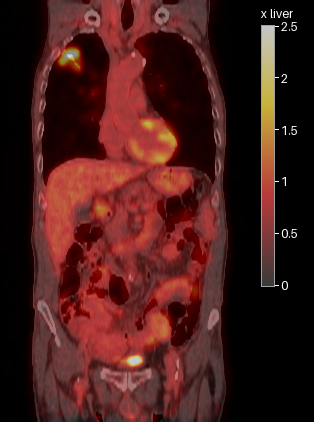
18F-FDG PET/CT, coronal reformat; fused image.
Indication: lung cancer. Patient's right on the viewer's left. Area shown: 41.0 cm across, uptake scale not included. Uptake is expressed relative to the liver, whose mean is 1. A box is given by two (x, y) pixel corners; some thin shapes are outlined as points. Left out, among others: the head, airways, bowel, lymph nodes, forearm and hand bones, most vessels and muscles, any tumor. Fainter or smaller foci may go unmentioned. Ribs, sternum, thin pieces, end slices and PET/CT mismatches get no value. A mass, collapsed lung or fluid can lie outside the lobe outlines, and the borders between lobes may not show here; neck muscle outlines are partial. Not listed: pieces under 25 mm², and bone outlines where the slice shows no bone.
The plane lies in the middle of the trunk.
| Structure | Location | Uptake |
|---|---|---|
| bladder | (118, 350)-(145, 371) | peak above the display maximum of 2.5 x liver |
| gallbladder | (74, 213)-(93, 224) | about 0.4 x liver |
| liver | (45, 159)-(145, 262) | here 1.0 times the whole liver's mean |
| lower lobe of the left lung | (167, 134)-(214, 180) | about 0.2 x liver |
| lower lobe of the right lung | (42, 125)-(104, 180) | about 0.2 x liver |
| middle lobe of the right lung | (45, 109)-(101, 137) | about 0.2 x liver |
| upper lobe of the left lung | (135, 31)-(213, 146) | about 0.2 x liver |
| upper lobe of the right lung | (45, 34)-(108, 115) | about 0.2 x liver |
| pancreas | (122, 181)-(156, 205) and (105, 216)-(125, 243) | about 0.7 x liver |
| spleen | (195, 200)-(213, 233) | about 0.7 x liver |
| stomach with its contents | (148, 166)-(191, 196) | about 1.0 x liver |
| left lobe of the thyroid | (128, 3)-(143, 33) | about 0.7 x liver |
| right lobe of the thyroid | (112, 6)-(121, 30) | - |
| heart muscle | outline (142, 119) (160, 119) (175, 134) (177, 149) (175, 155) (172, 155) (168, 162) (140, 162) (139, 158) (134, 158) (133, 155) (130, 155) (127, 138) (129, 138) (138, 153) (141, 153) (142, 156) (150, 156) (151, 159) (161, 159) (162, 156) (167, 156) (172, 149) (171, 138) (168, 137) (163, 128) (142, 127) (140, 124) | about 1.4 x liver |
| right atrium | (97, 113)-(126, 158) | about 0.8 x liver |
| left ventricle | (128, 125)-(172, 158) | about 0.9 x liver |
| aorta | (109, 56)-(142, 130) and (127, 253)-(134, 277) | about 0.8 x liver |
| left external iliac or femoral artery | (170, 350)-(183, 383) | - |
| right external iliac or femoral artery | (80, 341)-(86, 352) | - |
| right femoral artery | (75, 378)-(80, 390) | - |
| left external iliac or femoral vein | (164, 353)-(175, 387) | about 0.7 x liver |
| right external iliac or femoral vein | (83, 353)-(90, 383) | - |
| portal or splenic vein | (117, 209)-(127, 218) and (140, 203)-(147, 208) | - |
| pulmonary artery | (129, 88)-(145, 112) | about 0.8 x liver |
| left iliopsoas muscle | (187, 325)-(206, 377) | about 0.3 x liver |
| right iliopsoas muscle | (54, 328)-(80, 380) | about 0.3 x liver |
| left pubis | (128, 369)-(150, 390) | about 0.4 x liver |
| left iliac bone | (208, 309)-(218, 327) | - |
| right pubis | (101, 369)-(126, 390) | about 0.5 x liver |
| right iliac bone | outline (39, 300) (44, 300) (49, 309) (49, 315) (51, 316) (55, 333) (50, 330) (48, 322) (45, 321) (44, 316) (37, 308) and (56, 338)-(59, 343) | about 0.3 x liver |
| left clavicle | (155, 9)-(168, 24) | about 0.3 x liver |
| right clavicle | (85, 9)-(98, 27) | about 0.4 x liver |
| right ribs | (81, 28)-(92, 33) and (64, 38)-(71, 46) and (51, 50)-(58, 58) and (44, 66)-(50, 74) and (41, 81)-(46, 93) and (39, 100)-(44, 112) and (37, 122)-(43, 137) and (37, 156)-(41, 174) and (39, 194)-(44, 205) | - |
| left ribs | (184, 38)-(191, 43) and (203, 69)-(210, 77) and (209, 88)-(214, 99) and (212, 109)-(218, 118) and (214, 131)-(220, 146) and (215, 159)-(220, 174) and (214, 191)-(218, 202) | - |
On PET there is increased uptake at (128, 356)-(140, 365), in or next to the bladder (peak above the display maximum of 2.5 x liver).
There is a focus of increased uptake in the right lung field, in or next to the upper lobe of the right lung (peak above the display maximum of 2.5 x liver), at (59, 47)-(79, 65). Focal uptake in the right lung field, in or next to the upper lobe of the right lung, at (75, 66)-(78, 68): up to 1.4 x liver.